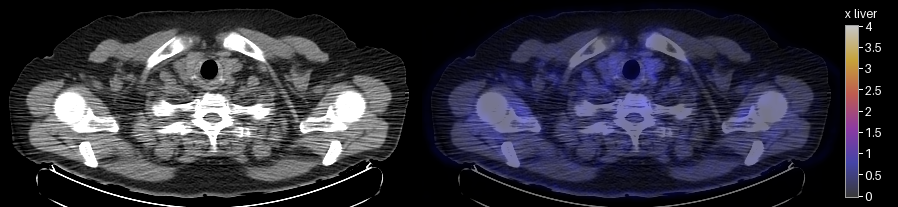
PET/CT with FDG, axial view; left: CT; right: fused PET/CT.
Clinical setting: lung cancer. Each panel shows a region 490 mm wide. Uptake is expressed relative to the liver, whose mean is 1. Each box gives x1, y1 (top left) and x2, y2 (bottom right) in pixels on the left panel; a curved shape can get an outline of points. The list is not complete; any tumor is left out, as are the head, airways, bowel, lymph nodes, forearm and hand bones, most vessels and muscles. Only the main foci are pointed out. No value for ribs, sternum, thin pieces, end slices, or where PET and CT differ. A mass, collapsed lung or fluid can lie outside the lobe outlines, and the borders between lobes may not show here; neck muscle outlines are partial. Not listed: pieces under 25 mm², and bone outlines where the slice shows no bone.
The slice passes through the thoracic inlet.
On this slice:
Left thyroid lobe: x1=226 y1=62 x2=230 y2=77
Right thyroid lobe: x1=187 y1=60 x2=194 y2=75
Left deep back muscles: x1=219 y1=130 x2=244 y2=154; mean uptake 0.3 times the liver's
Right deep back muscles: x1=182 y1=129 x2=207 y2=153; mean uptake 0.3 times the liver's
Left clavicle: x1=224 y1=35 x2=265 y2=62; mean uptake 0.1 times the liver's
Right clavicle: x1=146 y1=39 x2=185 y2=69; mean uptake 0.3 times the liver's
Left humerus: x1=330 y1=89 x2=366 y2=127; mean uptake 0.3 times the liver's
Right humerus: x1=53 y1=89 x2=90 y2=128; mean uptake 0.2 times the liver's
Left scapula: x1=300 y1=107 x2=346 y2=132 and x1=323 y1=140 x2=343 y2=164; mean uptake 0.3 times the liver's
Right scapula: x1=72 y1=110 x2=118 y2=133 and x1=79 y1=141 x2=96 y2=165; mean uptake 0.4 times the liver's
Vertebrae (parts of three levels): x1=204 y1=94 x2=223 y2=99 and x1=192 y1=99 x2=233 y2=146 and x1=181 y1=126 x2=190 y2=133 and x1=235 y1=128 x2=242 y2=136
Right ribs: x1=154 y1=100 x2=197 y2=115 and x1=161 y1=121 x2=182 y2=132
Left ribs: x1=231 y1=104 x2=268 y2=118 and x1=245 y1=129 x2=249 y2=134